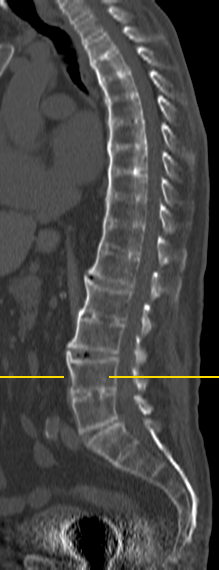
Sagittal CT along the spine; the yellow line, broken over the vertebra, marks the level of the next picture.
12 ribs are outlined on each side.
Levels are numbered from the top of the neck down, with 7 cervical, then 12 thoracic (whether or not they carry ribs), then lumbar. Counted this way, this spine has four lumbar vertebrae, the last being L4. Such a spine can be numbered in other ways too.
The line runs through the body of L3.
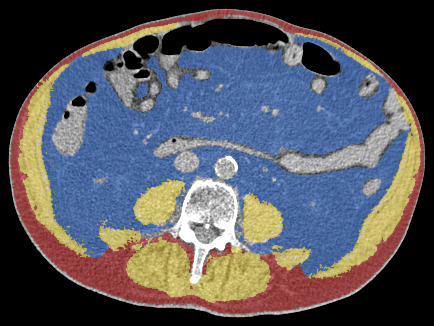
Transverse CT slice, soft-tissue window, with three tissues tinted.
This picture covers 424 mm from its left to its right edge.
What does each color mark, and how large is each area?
Blue: visceral fat, 428 cm²
Yellow: skeletal muscle, 172 cm²
Red: subcutaneous fat, 129 cm²